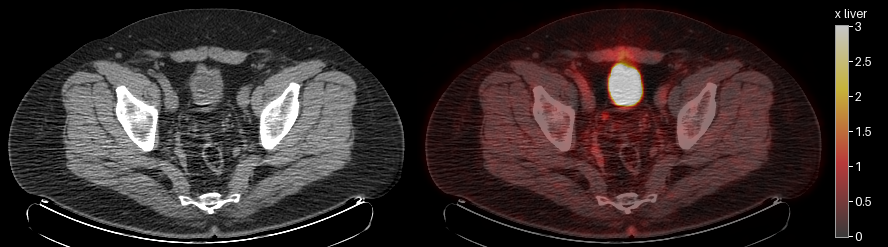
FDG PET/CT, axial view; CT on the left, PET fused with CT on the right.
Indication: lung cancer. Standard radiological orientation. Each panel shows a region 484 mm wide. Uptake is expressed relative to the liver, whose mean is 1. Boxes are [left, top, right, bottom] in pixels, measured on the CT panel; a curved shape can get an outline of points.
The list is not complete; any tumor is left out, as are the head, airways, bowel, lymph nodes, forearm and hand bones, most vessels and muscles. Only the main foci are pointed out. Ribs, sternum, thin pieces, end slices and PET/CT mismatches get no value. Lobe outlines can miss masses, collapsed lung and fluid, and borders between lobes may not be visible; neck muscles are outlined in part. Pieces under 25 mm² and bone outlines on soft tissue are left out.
The slice passes through the pelvis.
On this slice:
- Bladder: [191, 68, 222, 103]; peak above the display maximum of 3 x liver
- Left external iliac artery: [242, 86, 250, 92]
- Right external iliac artery: [159, 76, 169, 92]
- Left external iliac vein: [237, 90, 248, 107]
- Right external iliac vein: [165, 89, 177, 110]
- Left gluteus maximus: outline 345,148 346,160 336,170 256,211 245,212 241,209 242,199 276,172; about 0.3 x liver
- Right gluteus maximus: outline 70,147 94,161 156,182 176,200 179,213 175,216 166,215 80,176 68,164; about 0.3 x liver
- Left gluteus medius: [275, 85, 351, 163]; about 0.3 x liver
- Right gluteus medius: [64, 88, 111, 158]; about 0.4 x liver
- Left gluteus minimus: [287, 84, 319, 142]; about 0.3 x liver
- Right gluteus minimus: outline 99,87 107,92 113,118 132,145 117,141 101,124 94,102; about 0.3 x liver
- Left iliopsoas muscle: [252, 64, 314, 110]; about 0.2 x liver
- Right iliopsoas muscle: [107, 67, 158, 106]; about 0.3 x liver
- Left iliac bone: [260, 83, 298, 148]; about 0.3 x liver
- Right iliac bone: [116, 86, 156, 150]; about 0.4 x liver
- Sacrum: [179, 193, 239, 213]; about 0.2 x liver